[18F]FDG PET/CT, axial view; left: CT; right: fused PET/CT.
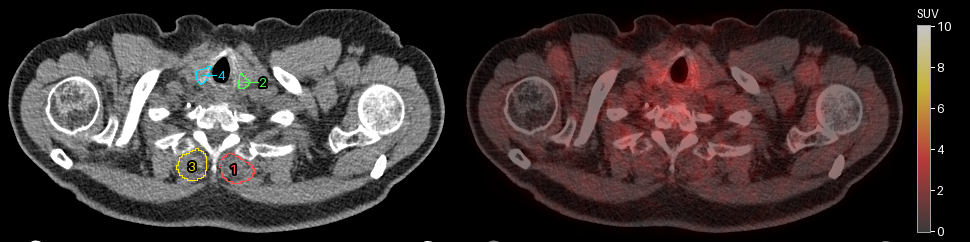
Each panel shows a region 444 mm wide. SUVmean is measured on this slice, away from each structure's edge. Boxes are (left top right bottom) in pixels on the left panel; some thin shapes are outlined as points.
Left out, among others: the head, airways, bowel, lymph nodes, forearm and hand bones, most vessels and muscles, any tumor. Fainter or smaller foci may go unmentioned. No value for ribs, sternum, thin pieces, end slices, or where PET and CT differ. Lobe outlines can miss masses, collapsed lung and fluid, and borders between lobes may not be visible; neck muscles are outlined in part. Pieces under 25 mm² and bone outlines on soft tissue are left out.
The slice passes through the thoracic inlet.
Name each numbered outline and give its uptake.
1: left paraspinal muscles, mean SUV 1.2
2: left lobe of the thyroid
3: right paraspinal muscles, mean SUV 1.2
4: right lobe of the thyroid
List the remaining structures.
Left clavicle: (273 67 302 97); mean SUV 0.8
Right clavicle: outline 154,69 160,72 143,101 130,136 120,146 114,146 128,117 137,84; mean SUV 0.8
Left humerus: (357 84 404 136); mean SUV 0.5
Right humerus: (45 77 99 135); mean SUV 0.4
Left scapula: (330 124 380 151) and (371 155 386 178); mean SUV 0.9
Right scapula: (77 118 117 148) and (51 149 71 168); mean SUV 0.7
Vertebrae (parts of two levels): (196 107 238 130) and (195 131 205 136) and outline 193,133 196,136 205,137 213,150 220,148 222,142 231,141 236,136 238,141 220,151 215,162 215,172 213,172 209,151 195,138 and (226 136 235 140) and (172 139 192 153) and (236 144 254 160); mean SUV 2.1
Right ribs: (149 108 168 120) and (188 111 195 117) and (156 133 183 147)
Left ribs: (270 111 292 124) and (239 114 253 120) and (251 143 292 155)